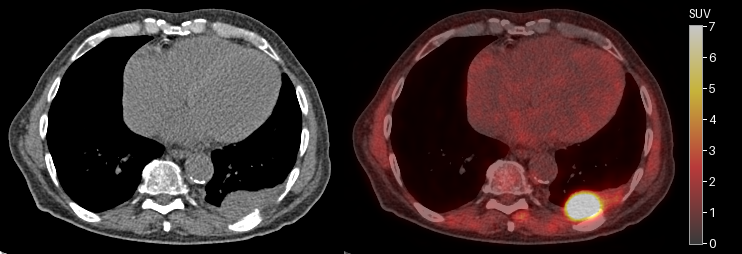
18F-FDG PET/CT, axial view; CT on the left, PET fused with CT on the right.
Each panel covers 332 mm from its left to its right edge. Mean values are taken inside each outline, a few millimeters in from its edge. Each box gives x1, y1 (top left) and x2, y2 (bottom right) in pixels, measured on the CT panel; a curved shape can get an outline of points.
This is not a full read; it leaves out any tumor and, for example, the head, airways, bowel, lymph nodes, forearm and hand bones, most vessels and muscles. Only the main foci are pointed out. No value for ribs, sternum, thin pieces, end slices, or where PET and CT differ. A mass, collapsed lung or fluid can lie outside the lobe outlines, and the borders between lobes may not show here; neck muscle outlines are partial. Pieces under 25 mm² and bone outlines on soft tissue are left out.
The slice passes through the chest.
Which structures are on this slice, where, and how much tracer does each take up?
Anatomy and uptake:
- Lower lobe of the left lung: x1=205 y1=110 x2=301 y2=203; mean SUV 0.5
- Lower lobe of the right lung: x1=48 y1=83 x2=162 y2=212; mean SUV 0.3
- Middle lobe of the right lung: x1=60 y1=36 x2=150 y2=95; mean SUV 0.3
- Upper lobe of the left lung: x1=272 y1=74 x2=299 y2=112
- Heart muscle: outline 246,51 264,54 278,67 281,77 278,101 270,116 250,135 239,141 217,144 209,137 236,133 262,112 271,95 272,80 268,68 259,59 237,62 210,86 198,92 187,109 183,94 218,62; mean SUV 1.3
- Left atrium: x1=168 y1=114 x2=205 y2=139
- Right atrium: x1=123 y1=51 x2=181 y2=132; mean SUV 1.2
- Left ventricle: x1=188 y1=59 x2=271 y2=136; mean SUV 1.2
- Right ventricle: x1=160 y1=36 x2=248 y2=95; mean SUV 1.1
- Aorta: x1=185 y1=154 x2=213 y2=182; mean SUV 1.0
- IVC: x1=125 y1=114 x2=153 y2=136
- Left paraspinal muscles: x1=171 y1=211 x2=214 y2=233; mean SUV 1.8 away from the focus
- Right paraspinal muscles: x1=115 y1=211 x2=159 y2=230; mean SUV 1.5
- Sternum: x1=163 y1=23 x2=186 y2=34
- Vertebrae (parts of two levels): x1=143 y1=160 x2=182 y2=195 and x1=142 y1=200 x2=184 y2=213 and x1=163 y1=222 x2=168 y2=230; mean SUV 1.5
- Right ribs: x1=72 y1=36 x2=96 y2=59 and x1=48 y1=79 x2=59 y2=101 and x1=40 y1=116 x2=47 y2=138 and x1=46 y1=154 x2=57 y2=186 and x1=139 y1=186 x2=144 y2=193 and x1=71 y1=203 x2=99 y2=221
- Left ribs: x1=258 y1=39 x2=278 y2=59 and x1=296 y1=87 x2=307 y2=113 and x1=300 y1=130 x2=307 y2=155 and x1=277 y1=169 x2=298 y2=201 and x1=187 y1=196 x2=195 y2=205 and x1=228 y1=217 x2=259 y2=230
Focal uptake in the chest, left of the midline, next to a left rib and the lower lobe of the left lung, at x1=219 y1=190 x2=275 y2=223: peak above the display maximum of SUV 7. There is a focus of increased uptake in the left paraspinal muscles (SUV up to 3.2 here), at x1=172 y1=212 x2=182 y2=219.